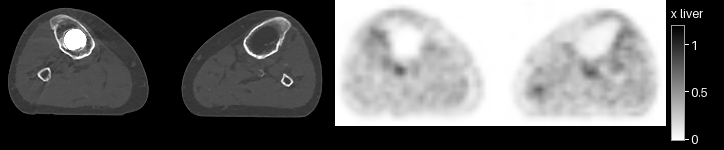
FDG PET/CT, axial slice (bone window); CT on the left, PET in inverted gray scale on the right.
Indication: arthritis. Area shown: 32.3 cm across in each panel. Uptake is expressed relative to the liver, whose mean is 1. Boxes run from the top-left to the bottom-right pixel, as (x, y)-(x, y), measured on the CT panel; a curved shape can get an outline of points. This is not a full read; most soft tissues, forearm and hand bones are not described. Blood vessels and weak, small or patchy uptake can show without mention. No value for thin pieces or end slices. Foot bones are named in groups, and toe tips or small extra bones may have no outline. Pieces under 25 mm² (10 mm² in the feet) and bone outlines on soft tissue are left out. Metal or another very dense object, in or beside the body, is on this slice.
The slice passes through the lower legs.
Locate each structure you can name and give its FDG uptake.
Left fibula: (281, 74)-(292, 86). Right fibula at (37, 67)-(50, 81). Left tibia (243, 16)-(291, 58): mean uptake 0.1 times the liver's. Right tibia (49, 13)-(94, 58): mean uptake 0.1 times the liver's.